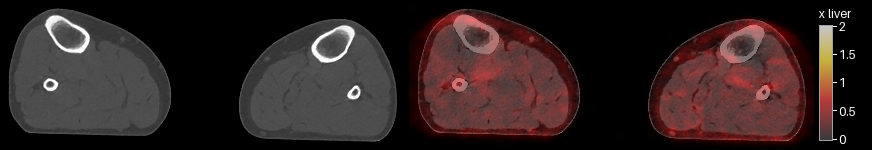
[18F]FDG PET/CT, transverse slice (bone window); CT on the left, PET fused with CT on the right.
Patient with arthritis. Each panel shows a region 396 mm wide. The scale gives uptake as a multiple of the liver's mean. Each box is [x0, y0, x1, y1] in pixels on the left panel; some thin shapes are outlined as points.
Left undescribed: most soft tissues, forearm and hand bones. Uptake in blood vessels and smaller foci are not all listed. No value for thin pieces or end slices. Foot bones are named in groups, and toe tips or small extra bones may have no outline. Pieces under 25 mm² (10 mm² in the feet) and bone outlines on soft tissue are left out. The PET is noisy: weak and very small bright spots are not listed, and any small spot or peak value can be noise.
The slice passes through the lower legs.
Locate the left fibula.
At [347, 84, 361, 99].
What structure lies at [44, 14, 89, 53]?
Right tibia, mean uptake 0.2 times the liver's.
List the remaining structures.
Left tibia: [311, 24, 355, 63]; mean uptake 0.2 times the liver's
Right fibula: [43, 78, 57, 91]